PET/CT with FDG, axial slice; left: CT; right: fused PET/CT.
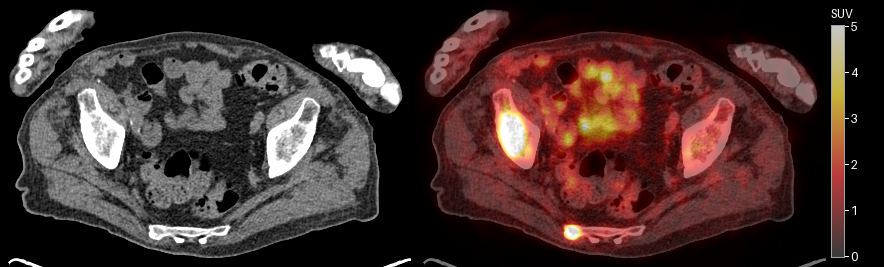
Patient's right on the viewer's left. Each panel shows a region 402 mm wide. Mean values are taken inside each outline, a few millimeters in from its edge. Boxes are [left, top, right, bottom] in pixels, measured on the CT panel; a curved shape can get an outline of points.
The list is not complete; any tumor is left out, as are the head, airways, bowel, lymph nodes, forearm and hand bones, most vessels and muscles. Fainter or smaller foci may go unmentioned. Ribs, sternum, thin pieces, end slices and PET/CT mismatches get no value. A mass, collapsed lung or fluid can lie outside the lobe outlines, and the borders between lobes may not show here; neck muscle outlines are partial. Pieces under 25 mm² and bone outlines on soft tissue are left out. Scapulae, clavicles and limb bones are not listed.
Pelvic level.
[{"structure": "left iliac artery", "location": "[256, 111, 264, 120]"}, {"structure": "right iliac artery", "location": "[123, 92, 136, 127]"}, {"structure": "left iliac vein", "location": "[250, 115, 261, 133]"}, {"structure": "right iliac vein", "location": "[133, 109, 142, 134]"}, {"structure": "left gluteus maximus", "location": "[234, 181, 353, 237]", "uptake": "mean SUV 0.7"}, {"structure": "right gluteus maximus", "location": "outline 43,168 70,175 95,189 106,200 132,212 146,228 146,233 131,233 109,219 51,196 43,182", "uptake": "mean SUV 0.7"}, {"structure": "left gluteus medius", "location": "[290, 118, 366, 184]", "uptake": "mean SUV 0.9"}, {"structure": "right gluteus medius", "location": "[31, 108, 79, 171] and [83, 171, 98, 182]", "uptake": "mean SUV 0.8"}, {"structure": "left gluteus minimus", "location": "outline 328,108 335,108 339,117 332,144 306,167 296,170 319,136", "uptake": "mean SUV 0.6"}, {"structure": "right gluteus minimus", "location": "outline 57,98 64,98 67,103 73,124 92,160 76,153 57,125 54,119", "uptake": "mean SUV 0.8"}, {"structure": "left iliopsoas muscle", "location": "[267, 86, 327, 125]", "uptake": "mean SUV 0.8"}, {"structure": "right iliopsoas muscle", "location": "outline 76,80 96,81 115,92 124,106 124,122 117,124 108,116 92,88 71,90 70,86", "uptake": "mean SUV 1.3"}, {"structure": "left pelvic bone", "location": "[267, 98, 319, 177]", "uptake": "mean SUV 1.8"}, {"structure": "right pelvic bone", "location": "[79, 89, 124, 168]", "uptake": "mean SUV 1.9 outside the focus"}, {"structure": "sacrum", "location": "[150, 225, 229, 242]"}]
Focal uptake in the right pelvic bone, at [84, 112, 109, 155]: peak above the display maximum of SUV 5. There is a focus of increased uptake in the sacrum (peak above the display maximum of SUV 5), at [150, 226, 163, 238].
Further areas of uptake in the abdomen or pelvis: [166, 121, 174, 131] and [187, 72, 195, 81]; brightest of these: peak above the display maximum of SUV 5.